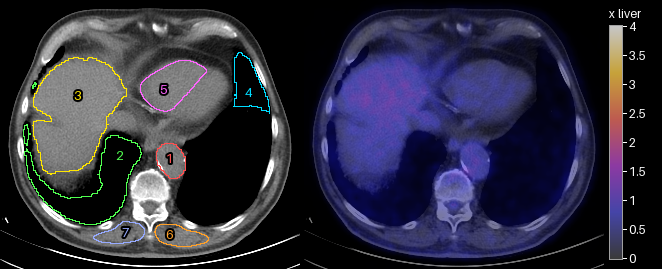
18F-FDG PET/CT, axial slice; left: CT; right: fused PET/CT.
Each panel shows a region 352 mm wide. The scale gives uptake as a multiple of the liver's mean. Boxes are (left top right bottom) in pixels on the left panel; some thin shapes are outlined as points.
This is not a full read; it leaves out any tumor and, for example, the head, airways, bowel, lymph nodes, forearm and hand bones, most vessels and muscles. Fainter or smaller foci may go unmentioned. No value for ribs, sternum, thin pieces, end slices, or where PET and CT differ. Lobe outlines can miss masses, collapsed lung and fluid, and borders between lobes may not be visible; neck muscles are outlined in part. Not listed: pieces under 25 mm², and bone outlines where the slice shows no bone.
Level of the lung bases and upper abdomen.
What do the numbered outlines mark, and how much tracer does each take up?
1: aorta, mean uptake 0.8 times the liver's
2: right lower lobe, mean uptake 0.3 times the liver's
3: liver, mean uptake on this slice 1.0 times the whole liver's mean
4: left upper lobe, mean uptake 0.2 times the liver's
5: right ventricle, mean uptake 0.6 times the liver's
6: left deep back muscles, mean uptake 0.4 times the liver's
7: right deep back muscles, mean uptake 0.4 times the liver's
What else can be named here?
Left lower lobe: (178 106 270 224); mean uptake 0.3 times the liver's
Right middle lobe: (49 48 62 64)
Myocardium: (174 70 229 124)
Inferior vena cava: (107 111 136 130); mean uptake 0.8 times the liver's
Vertebrae (parts of two levels): (131 170 167 214) and (134 213 166 232)
Right ribs: (22 97 27 113) and (18 138 23 159) and (40 202 78 228) and (99 221 112 228)
Left ribs: (255 64 265 86) and (271 117 277 136) and (262 160 273 188) and (216 216 243 230) and (183 221 196 228)